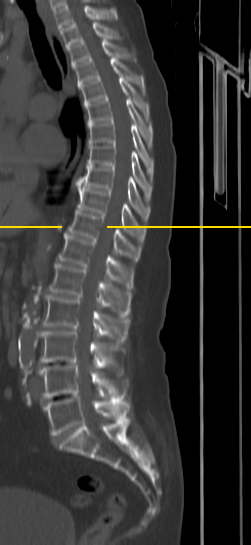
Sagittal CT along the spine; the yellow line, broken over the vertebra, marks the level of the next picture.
Level: T11.
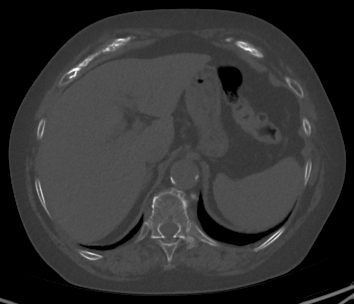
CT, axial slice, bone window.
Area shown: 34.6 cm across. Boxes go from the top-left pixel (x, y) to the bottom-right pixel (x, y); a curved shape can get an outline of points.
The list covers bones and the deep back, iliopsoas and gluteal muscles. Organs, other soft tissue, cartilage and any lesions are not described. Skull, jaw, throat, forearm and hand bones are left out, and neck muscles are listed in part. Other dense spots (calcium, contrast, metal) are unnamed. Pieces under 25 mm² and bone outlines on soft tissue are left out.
The part of T10 is at (156, 240) to (179, 260). T11 vertebra: (148, 192) to (196, 246). Left 7th rib: (287, 79) to (303, 97). Left 8th rib: (303, 119) to (310, 135). Left 9th rib: (304, 162) to (310, 184). The left 10th rib is at (254, 230) to (282, 251). Left 11th rib: (190, 223) to (216, 244). Right 7th rib: (58, 65) to (80, 85). The right 8th rib is at (37, 120) to (44, 139). Right 9th rib: (35, 180) to (49, 216). The right 10th rib is at (80, 251) to (102, 259). The right 11th rib is at (139, 222) to (149, 238). Left deep back muscles: (175, 246) to (234, 270). Right deep back muscles: (108, 246) to (163, 273).